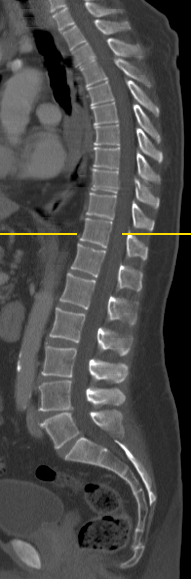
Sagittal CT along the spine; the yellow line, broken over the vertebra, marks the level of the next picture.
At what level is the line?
The line crosses the T11 vertebral body.
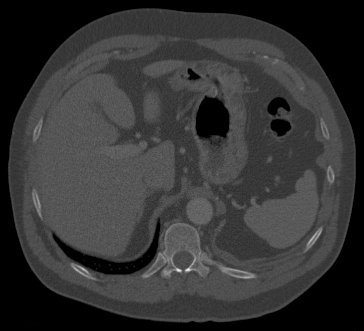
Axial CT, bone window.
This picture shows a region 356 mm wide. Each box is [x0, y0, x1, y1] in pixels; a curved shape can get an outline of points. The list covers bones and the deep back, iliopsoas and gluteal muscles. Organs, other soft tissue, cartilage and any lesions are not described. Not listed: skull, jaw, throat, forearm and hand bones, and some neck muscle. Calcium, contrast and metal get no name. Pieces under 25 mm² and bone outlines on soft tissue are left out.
[{"structure": "T11 vertebra", "location": "[160, 223, 208, 277]"}, {"structure": "left 8th rib", "location": "[320, 118, 328, 137]"}, {"structure": "left 9th rib", "location": "[328, 166, 333, 182]"}, {"structure": "left 10th rib", "location": "[305, 227, 322, 251]"}, {"structure": "left 11th rib", "location": "[221, 267, 256, 277] and [203, 254, 209, 261]"}, {"structure": "right 8th rib", "location": "[34, 117, 42, 140]"}, {"structure": "right 9th rib", "location": "[32, 189, 41, 216]"}, {"structure": "right 10th rib", "location": "[71, 263, 94, 279]"}, {"structure": "right 11th rib", "location": "[141, 253, 164, 277]"}, {"structure": "left deep back muscles", "location": "[188, 272, 251, 299]"}, {"structure": "right deep back muscles", "location": "[114, 277, 179, 299]"}]